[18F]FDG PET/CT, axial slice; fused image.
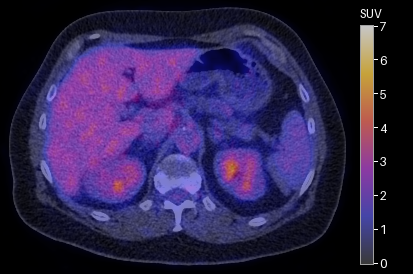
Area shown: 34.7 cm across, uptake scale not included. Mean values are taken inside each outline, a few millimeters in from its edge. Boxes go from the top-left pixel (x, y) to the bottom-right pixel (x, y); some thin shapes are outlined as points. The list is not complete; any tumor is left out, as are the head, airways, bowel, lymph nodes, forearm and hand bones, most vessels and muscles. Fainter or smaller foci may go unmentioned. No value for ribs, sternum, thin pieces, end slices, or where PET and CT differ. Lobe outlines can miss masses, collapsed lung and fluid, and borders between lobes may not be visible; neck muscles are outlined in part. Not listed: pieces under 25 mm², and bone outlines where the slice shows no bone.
The slice passes through the abdomen.
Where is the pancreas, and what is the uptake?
At (186, 96) to (229, 118) and (224, 119) to (257, 140); SUVmean 1.4.
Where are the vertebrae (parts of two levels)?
At (166, 154) to (188, 160) and (155, 174) to (200, 192) and (164, 201) to (194, 230).
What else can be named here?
Portal and splenic vein: (135, 108) to (152, 120) and (212, 119) to (234, 133)
Left deep back muscles: (184, 210) to (246, 241); SUVmean 0.8
Stomach: (178, 47) to (271, 112); SUVmean 1.2
Inferior vena cava: (144, 122) to (166, 140); SUVmean 1.7
Right ribs: (47, 85) to (55, 100) and (39, 113) to (45, 127) and (41, 161) to (51, 181) and (139, 200) to (151, 209) and (90, 211) to (108, 220)
Right kidney: (84, 156) to (146, 203); SUVmean 2.6
Liver: (46, 44) to (206, 194); SUVmean 2.6
Right adrenal gland: (143, 138) to (154, 144)
Spleen: (267, 110) to (309, 194); SUVmean 1.6
Aorta: (175, 127) to (198, 152); SUVmean 1.9
Left ribs: (300, 84) to (308, 100) and (309, 118) to (314, 132) and (300, 168) to (314, 194) and (203, 197) to (215, 209) and (249, 218) to (265, 224)
Left kidney: (213, 148) to (265, 200); SUVmean 2.6
Right deep back muscles: (110, 211) to (172, 237); SUVmean 0.6
Left adrenal gland: (207, 127) to (228, 143)
On PET there is increased uptake at (227, 162) to (236, 175), in or next to the left kidney (peak SUV 5.1 in this picture). On PET there is increased uptake at (115, 183) to (120, 188), in or next to the right kidney (peak SUV 4.3 in this picture).